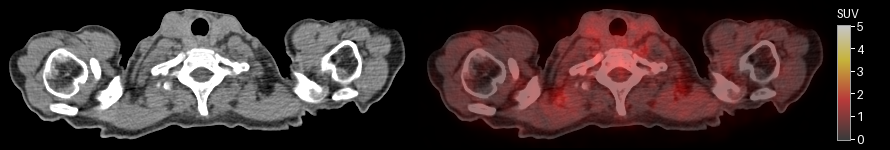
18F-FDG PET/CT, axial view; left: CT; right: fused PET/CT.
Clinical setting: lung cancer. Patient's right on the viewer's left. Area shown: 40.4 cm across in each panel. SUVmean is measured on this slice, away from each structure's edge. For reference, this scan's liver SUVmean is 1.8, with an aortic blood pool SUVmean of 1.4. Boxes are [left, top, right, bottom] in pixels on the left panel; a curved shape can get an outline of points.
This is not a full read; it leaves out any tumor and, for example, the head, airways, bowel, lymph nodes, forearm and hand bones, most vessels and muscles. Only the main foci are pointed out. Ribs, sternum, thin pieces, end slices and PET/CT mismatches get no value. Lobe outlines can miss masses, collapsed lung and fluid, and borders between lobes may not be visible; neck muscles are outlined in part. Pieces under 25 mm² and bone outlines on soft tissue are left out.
Lower neck and top of the chest.
| Structure | Location | Uptake |
|---|---|---|
| left lobe of the thyroid | [210, 24, 219, 43] | - |
| right lobe of the thyroid | [182, 21, 192, 43] | - |
| left paraspinal muscles | [209, 86, 234, 110] | mean SUV 0.7 |
| right paraspinal muscles | [167, 86, 194, 108] | mean SUV 0.7 |
| left clavicle | [294, 73, 323, 100] | mean SUV 0.7 |
| right clavicle | [97, 77, 121, 108] | mean SUV 0.9 |
| left humerus | [320, 40, 361, 85] | mean SUV 0.4 |
| right humerus | [43, 48, 87, 98] | mean SUV 0.5 |
| left scapula | [333, 85, 356, 100] | - |
| right scapula | [51, 102, 76, 115] and [90, 59, 100, 80] | - |
| vertebrae (parts of three levels) | [203, 49, 213, 53] and outline 192,55 210,55 220,68 239,71 233,76 224,74 208,92 206,114 198,110 195,92 176,76 166,74 180,71 184,60 and [164, 83, 170, 88] | mean SUV 1.1 |
| right rib | [152, 53, 184, 74] | - |
| left rib | [216, 54, 248, 70] | - |